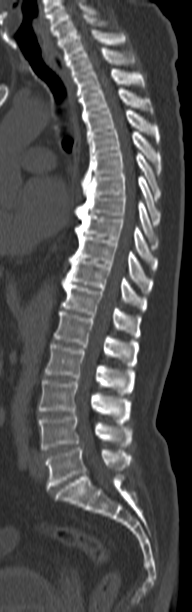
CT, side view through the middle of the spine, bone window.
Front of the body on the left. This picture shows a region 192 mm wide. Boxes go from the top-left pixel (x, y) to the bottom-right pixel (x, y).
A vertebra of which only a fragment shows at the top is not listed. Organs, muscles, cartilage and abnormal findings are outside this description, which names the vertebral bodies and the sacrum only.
The vertebral bodies shown are:
C4: (44, 0) to (54, 8) (cut by the top edge)
C5: (50, 8) to (65, 24)
C6: (56, 24) to (74, 40)
C7: (61, 36) to (80, 55)
T1: (68, 54) to (90, 74)
T2: (77, 73) to (98, 93)
T3: (81, 92) to (104, 113)
T4: (86, 112) to (112, 131)
T5: (89, 132) to (118, 152)
T6: (91, 153) to (123, 173)
T7: (83, 177) to (124, 195)
T8: (86, 198) to (124, 215)
T9: (80, 216) to (121, 239)
T10: (77, 237) to (115, 262)
T11: (68, 258) to (107, 286)
T12: (64, 285) to (100, 312)
L1: (56, 313) to (91, 343)
L2: (46, 345) to (82, 374)
L3: (39, 381) to (74, 410)
L4: (41, 417) to (77, 448)
L5: (48, 450) to (84, 484)
Sacrum and coccyx: (55, 474) to (155, 602)